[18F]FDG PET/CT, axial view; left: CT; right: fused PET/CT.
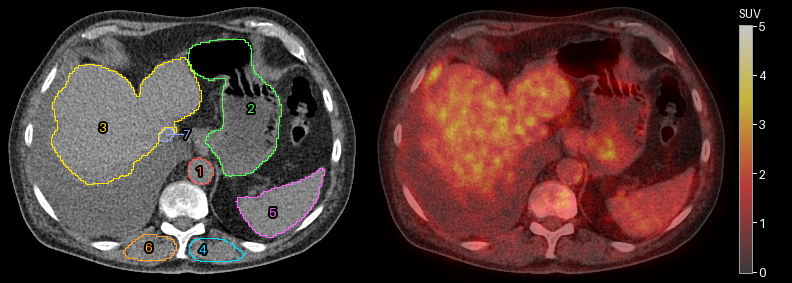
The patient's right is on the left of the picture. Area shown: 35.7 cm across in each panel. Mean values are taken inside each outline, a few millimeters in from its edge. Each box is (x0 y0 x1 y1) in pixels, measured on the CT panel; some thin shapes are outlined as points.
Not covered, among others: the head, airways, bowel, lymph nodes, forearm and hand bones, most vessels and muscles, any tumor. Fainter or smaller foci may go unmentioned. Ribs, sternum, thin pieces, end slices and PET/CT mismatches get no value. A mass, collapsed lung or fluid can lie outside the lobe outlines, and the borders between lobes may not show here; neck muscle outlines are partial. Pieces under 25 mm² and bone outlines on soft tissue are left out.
The slice passes through the abdomen.
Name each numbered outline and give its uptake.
1: aorta, SUVmean 1.5, below the liver
2: stomach, SUVmean 1.2, below the liver
3: liver, SUVmean 2.2
4: left deep back muscles, SUVmean 0.7
5: spleen, SUVmean 1.7, below the liver
6: right deep back muscles, SUVmean 0.9
7: inferior vena cava
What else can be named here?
Vertebra: (160 184 207 218) and outline 199,225 204,228 204,232 191,235 184,247 184,257 179,257 177,255 180,250 179,239 173,233 163,232 162,227 187,231
Right ribs: (42 68 54 90) and (25 125 31 146) and (35 188 57 220) and (94 242 119 249)
Left ribs: (291 42 305 61) and (323 90 331 110) and (332 141 339 161) and (296 208 321 230) and (242 242 264 250)